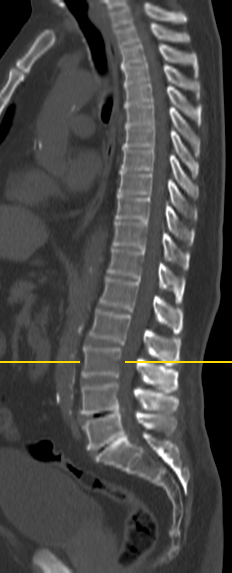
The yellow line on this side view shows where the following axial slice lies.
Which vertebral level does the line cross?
Level: L3.
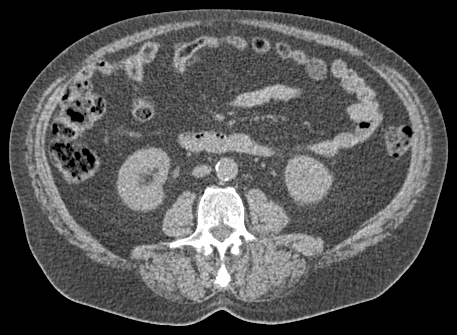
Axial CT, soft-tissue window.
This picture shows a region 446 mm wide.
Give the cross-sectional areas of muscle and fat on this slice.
Skeletal muscle: 205 cm², mean density -7 HU
Subcutaneous fat: 246 cm²
Visceral fat: 387 cm²